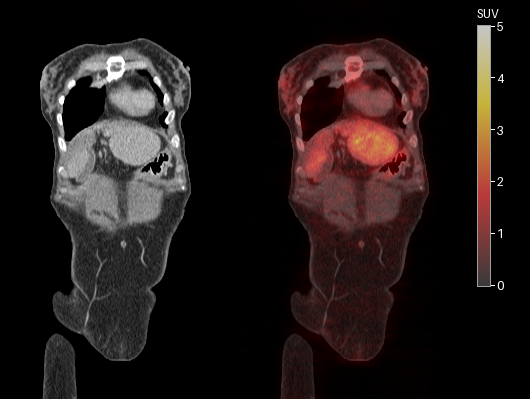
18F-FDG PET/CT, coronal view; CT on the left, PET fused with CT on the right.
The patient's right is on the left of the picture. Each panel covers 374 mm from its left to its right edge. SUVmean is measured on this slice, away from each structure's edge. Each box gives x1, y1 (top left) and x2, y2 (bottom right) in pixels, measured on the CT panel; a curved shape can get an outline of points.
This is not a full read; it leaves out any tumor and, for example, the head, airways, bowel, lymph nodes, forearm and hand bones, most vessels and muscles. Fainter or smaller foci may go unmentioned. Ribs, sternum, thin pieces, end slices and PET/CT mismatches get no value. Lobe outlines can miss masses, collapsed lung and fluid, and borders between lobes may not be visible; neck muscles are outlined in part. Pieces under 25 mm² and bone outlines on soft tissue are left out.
The plane lies in the front part of the trunk.
Outlined structures:
- Gallbladder: x1=83 y1=159 x2=93 y2=171
- Liver: x1=68 y1=122 x2=159 y2=175; SUVmean 2.0
- Left lower lobe: x1=160 y1=114 x2=164 y2=121
- Right lower lobe: x1=66 y1=137 x2=70 y2=139
- Right middle lobe: x1=63 y1=82 x2=103 y2=138; SUVmean 0.3, well below the liver
- Left upper lobe: x1=154 y1=86 x2=160 y2=98
- Stomach: x1=138 y1=154 x2=170 y2=175; SUVmean 1.1, below the liver
- Myocardium: x1=146 y1=94 x2=153 y2=106
- Right ventricle: x1=113 y1=84 x2=148 y2=113; SUVmean 0.8, below the liver
- Sternum: x1=107 y1=56 x2=123 y2=80
- Right ribs: x1=69 y1=81 x2=75 y2=87 and x1=60 y1=97 x2=64 y2=104 and x1=57 y1=114 x2=62 y2=125 and x1=59 y1=139 x2=65 y2=151
- Left ribs: x1=152 y1=79 x2=159 y2=85 and x1=161 y1=96 x2=167 y2=102 and x1=165 y1=112 x2=173 y2=125 and x1=172 y1=137 x2=178 y2=143